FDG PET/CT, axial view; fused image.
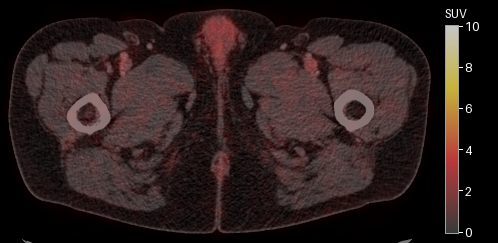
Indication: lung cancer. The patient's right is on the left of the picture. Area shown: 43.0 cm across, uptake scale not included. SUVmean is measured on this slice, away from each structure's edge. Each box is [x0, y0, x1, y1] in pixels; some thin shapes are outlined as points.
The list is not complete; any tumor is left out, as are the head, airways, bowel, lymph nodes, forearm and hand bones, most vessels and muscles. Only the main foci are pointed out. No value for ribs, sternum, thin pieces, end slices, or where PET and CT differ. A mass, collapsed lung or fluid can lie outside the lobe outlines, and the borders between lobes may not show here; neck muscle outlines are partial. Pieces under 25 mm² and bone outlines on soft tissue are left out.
Level of the upper thighs, below the pelvic bones.
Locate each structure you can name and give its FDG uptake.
The left gluteus maximus is at [285, 144, 369, 203], SUVmean 0.5. Right gluteus maximus [65, 150, 158, 206]: SUVmean 0.5. The left femur is at [334, 89, 373, 130], SUVmean 0.6. The right femur is at [67, 93, 110, 133], SUVmean 0.8.